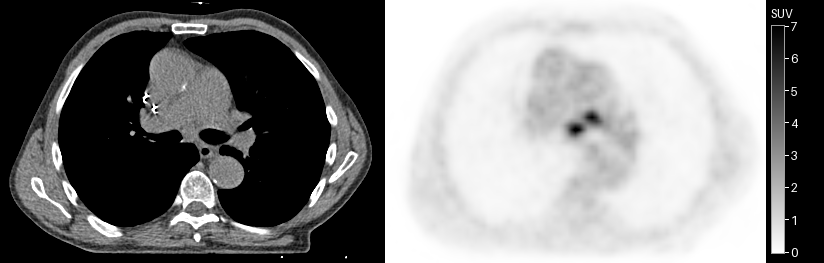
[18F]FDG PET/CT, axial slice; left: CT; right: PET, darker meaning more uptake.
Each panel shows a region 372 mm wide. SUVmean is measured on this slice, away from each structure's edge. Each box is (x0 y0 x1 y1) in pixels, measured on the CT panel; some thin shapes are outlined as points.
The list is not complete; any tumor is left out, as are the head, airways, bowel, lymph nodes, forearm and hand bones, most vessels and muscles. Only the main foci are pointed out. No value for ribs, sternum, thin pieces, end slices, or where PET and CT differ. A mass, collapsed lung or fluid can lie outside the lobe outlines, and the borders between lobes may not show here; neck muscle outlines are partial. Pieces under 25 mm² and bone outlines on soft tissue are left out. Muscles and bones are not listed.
Thoracic level.
Lower lobe of the left lung, (218 143 322 225), mean SUV 0.3. The lower lobe of the right lung is at (84 144 197 225), mean SUV 0.4. The upper lobe of the left lung is at (186 32 330 165), mean SUV 0.3. The upper lobe of the right lung is at (58 32 170 200), mean SUV 0.3. The aorta is at (151 50 193 91) and (209 155 243 188), mean SUV 1.7. Pulmonary artery, (149 67 230 128) and (238 132 254 149), mean SUV 1.7.
A focus of increased uptake lies in the chest, near the midline, next to the pulmonary artery, at (181 111 221 138); peak above the display maximum of SUV 7.